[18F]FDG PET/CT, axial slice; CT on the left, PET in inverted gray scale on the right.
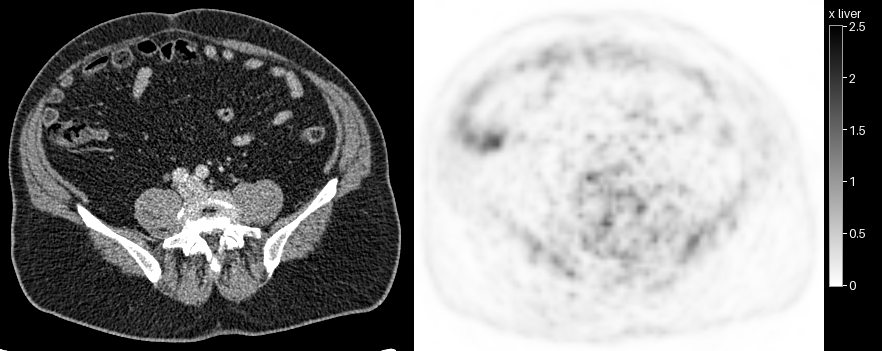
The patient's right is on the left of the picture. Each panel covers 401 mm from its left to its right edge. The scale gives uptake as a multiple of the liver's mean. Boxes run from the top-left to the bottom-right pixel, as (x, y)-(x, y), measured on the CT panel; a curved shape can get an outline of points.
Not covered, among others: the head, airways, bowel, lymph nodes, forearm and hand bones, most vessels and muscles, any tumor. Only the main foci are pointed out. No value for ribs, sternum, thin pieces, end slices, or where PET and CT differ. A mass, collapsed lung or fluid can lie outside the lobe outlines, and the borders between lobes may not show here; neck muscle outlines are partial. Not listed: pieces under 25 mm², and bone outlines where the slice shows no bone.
Lower abdomen, at the iliac crests.
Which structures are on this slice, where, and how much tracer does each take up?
| Structure | Location | Uptake |
|---|---|---|
| left common iliac artery | (195, 165)-(208, 178) | - |
| right common iliac artery | (172, 168)-(188, 183) | - |
| left common iliac vein | (189, 177)-(205, 192) | - |
| right common iliac vein | (178, 184)-(193, 196) | - |
| left paraspinal muscles | (223, 254)-(260, 296) | about 0.3 x liver |
| right paraspinal muscles | (164, 257)-(210, 301) | about 0.3 x liver |
| left gluteus medius | (283, 207)-(333, 259) | about 0.3 x liver |
| right gluteus medius | (86, 231)-(140, 275) | about 0.3 x liver |
| left psoas muscle | (234, 180)-(280, 221) | about 0.4 x liver |
| left iliacus muscle | (274, 219)-(285, 227) | - |
| right psoas muscle | (137, 190)-(179, 233) | about 0.3 x liver |
| right iliacus muscle | (115, 227)-(143, 244) | - |
| left iliac bone | outline (331, 179) (336, 179) (336, 192) (291, 231) (269, 276) (263, 263) (264, 245) (278, 230) (296, 219) | about 0.7 x liver |
| right iliac bone | outline (77, 205) (85, 208) (109, 230) (153, 256) (160, 270) (156, 284) (149, 280) (127, 250) (87, 226) | about 0.6 x liver |
| vertebrae (parts of two levels) | outline (201, 217) (227, 217) (231, 225) (257, 228) (259, 236) (243, 235) (240, 246) (228, 233) (217, 255) (220, 236) (224, 236) (226, 228) (200, 230) (197, 235) (210, 250) (210, 259) (197, 241) (193, 242) (187, 254) (180, 246) (163, 246) (164, 240) (187, 230) (189, 224) and (226, 237)-(236, 246) and (191, 245)-(199, 252) and (211, 260)-(219, 270) | about 0.7 x liver |